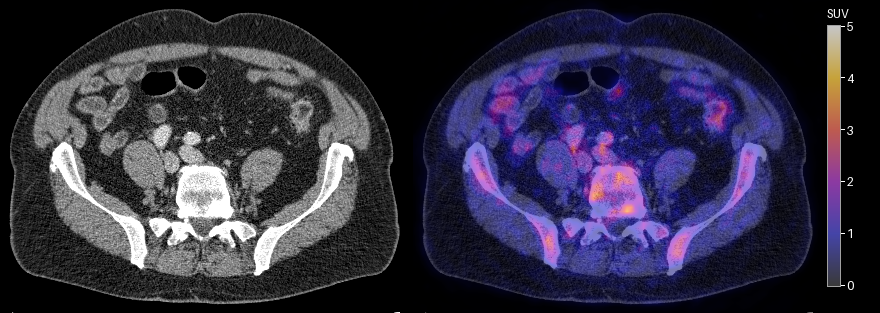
PET/CT with FDG, transverse slice; CT on the left, PET fused with CT on the right.
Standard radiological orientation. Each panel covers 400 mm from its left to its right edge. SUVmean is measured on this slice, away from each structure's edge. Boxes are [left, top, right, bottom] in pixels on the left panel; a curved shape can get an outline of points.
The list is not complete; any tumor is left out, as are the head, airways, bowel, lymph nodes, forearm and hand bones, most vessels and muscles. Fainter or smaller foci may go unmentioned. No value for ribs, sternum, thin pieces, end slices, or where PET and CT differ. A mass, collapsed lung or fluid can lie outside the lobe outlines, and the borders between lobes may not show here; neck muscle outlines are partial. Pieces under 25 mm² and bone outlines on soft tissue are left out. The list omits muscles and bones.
Pelvic level.
Anatomy and uptake:
Left common iliac artery: [184, 131, 200, 144]
Right iliac artery: [153, 125, 170, 146]; SUVmean about 1.7
Left common iliac vein: [179, 145, 203, 163]; SUVmean about 2.1
Right common iliac vein: [164, 151, 178, 172]; SUVmean about 1.5